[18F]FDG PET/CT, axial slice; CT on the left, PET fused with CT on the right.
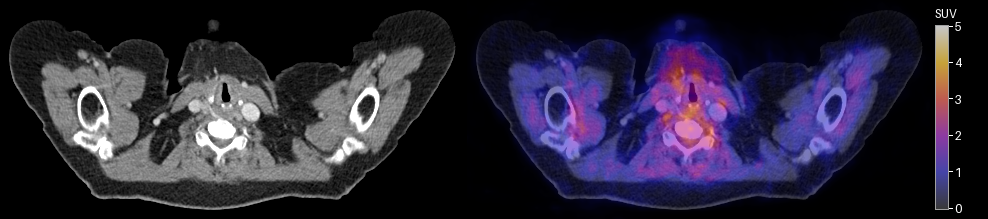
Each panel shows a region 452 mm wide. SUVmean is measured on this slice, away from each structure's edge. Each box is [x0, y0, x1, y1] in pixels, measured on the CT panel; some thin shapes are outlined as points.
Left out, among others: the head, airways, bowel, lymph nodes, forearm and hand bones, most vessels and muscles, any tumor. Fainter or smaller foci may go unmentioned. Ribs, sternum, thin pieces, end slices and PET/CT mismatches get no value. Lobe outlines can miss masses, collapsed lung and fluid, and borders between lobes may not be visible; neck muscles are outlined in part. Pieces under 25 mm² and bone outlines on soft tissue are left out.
Level of the middle cervical spine.
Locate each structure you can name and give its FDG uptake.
| Structure | Location | Uptake |
|---|---|---|
| left deep back muscles (part) | [228, 158, 242, 171] | - |
| right deep back muscles (part) | [186, 158, 204, 169] | - |
| left clavicle | [326, 149, 343, 161] | - |
| right clavicle | [98, 139, 115, 158] | - |
| left humerus | [349, 85, 379, 133] | SUVmean about 0.8 |
| right humerus | [78, 86, 109, 135] | SUVmean about 0.8 |
| left scapula | [343, 139, 364, 154] | - |
| right scapula | [73, 131, 105, 150] | SUVmean about 1.0 |
| cervical vertebrae (parts of two levels) | [209, 120, 234, 137] and outline 199,130 219,149 227,147 235,138 244,137 247,140 242,148 234,146 226,149 217,162 217,152 207,143 200,145 197,142 195,132 | - |